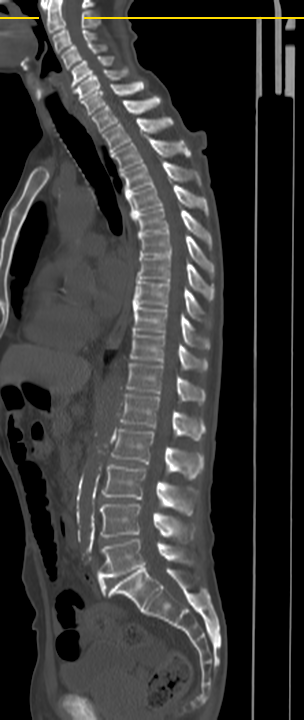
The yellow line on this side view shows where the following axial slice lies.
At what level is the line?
The slice is at C2.
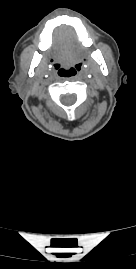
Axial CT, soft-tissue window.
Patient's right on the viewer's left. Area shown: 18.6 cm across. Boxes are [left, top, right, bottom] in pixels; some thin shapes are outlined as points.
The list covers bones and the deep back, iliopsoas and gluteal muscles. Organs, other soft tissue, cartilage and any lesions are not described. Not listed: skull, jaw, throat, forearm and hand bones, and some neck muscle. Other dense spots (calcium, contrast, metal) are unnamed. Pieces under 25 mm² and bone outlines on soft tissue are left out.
On this slice:
C2: [49, 82, 85, 120]